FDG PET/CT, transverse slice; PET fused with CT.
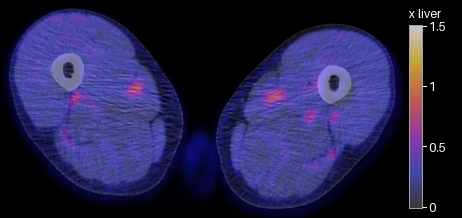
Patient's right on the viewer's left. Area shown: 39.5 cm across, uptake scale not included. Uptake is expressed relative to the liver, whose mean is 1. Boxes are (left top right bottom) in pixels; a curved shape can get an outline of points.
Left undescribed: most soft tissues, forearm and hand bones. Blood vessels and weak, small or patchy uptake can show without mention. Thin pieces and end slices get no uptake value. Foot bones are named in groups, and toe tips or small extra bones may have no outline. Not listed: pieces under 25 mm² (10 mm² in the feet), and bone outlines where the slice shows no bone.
Thigh level.
[{"structure": "left femur", "location": "(317 65 350 103)", "uptake": "mean uptake 0.2 times the liver's"}, {"structure": "right femur", "location": "(51 53 83 90)", "uptake": "mean uptake 0.1 times the liver's"}]